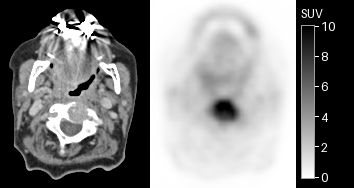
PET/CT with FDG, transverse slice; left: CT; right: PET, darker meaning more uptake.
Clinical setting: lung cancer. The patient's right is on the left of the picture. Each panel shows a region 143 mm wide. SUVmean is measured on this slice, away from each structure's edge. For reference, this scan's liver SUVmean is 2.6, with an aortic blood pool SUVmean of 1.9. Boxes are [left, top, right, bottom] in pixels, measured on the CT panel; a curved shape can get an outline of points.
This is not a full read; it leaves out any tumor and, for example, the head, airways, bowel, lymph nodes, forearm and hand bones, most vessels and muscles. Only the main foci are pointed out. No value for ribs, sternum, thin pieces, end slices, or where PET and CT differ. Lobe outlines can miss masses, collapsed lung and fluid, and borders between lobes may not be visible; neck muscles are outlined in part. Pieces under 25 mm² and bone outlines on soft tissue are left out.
Level of the upper cervical spine.
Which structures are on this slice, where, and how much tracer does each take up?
Cervical vertebra: [48, 102, 100, 146]
A focus of increased uptake lies at the level of the upper neck, near the midline, next to the spine, at [50, 70, 90, 125]; peak over SUV 10, where the scale ends.